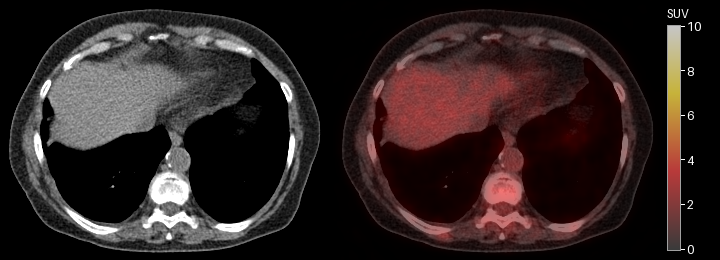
[18F]FDG PET/CT, axial slice; left: CT; right: fused PET/CT.
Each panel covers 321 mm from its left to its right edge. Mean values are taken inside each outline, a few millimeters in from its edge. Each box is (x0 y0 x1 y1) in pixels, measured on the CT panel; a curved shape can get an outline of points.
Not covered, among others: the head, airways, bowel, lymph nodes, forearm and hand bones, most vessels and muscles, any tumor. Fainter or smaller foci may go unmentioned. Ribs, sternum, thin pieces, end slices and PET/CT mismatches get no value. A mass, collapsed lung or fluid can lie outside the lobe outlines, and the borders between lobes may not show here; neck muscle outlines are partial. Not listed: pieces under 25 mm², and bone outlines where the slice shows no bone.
Lower chest and upper abdomen.
Anatomy and uptake:
Liver: (49 62 177 147); SUVmean about 2.2
Left lower lobe: (186 92 288 221); SUVmean about 0.5, well below the liver
Right lower lobe: (41 101 169 221); SUVmean about 0.5, well below the liver
Left upper lobe: (246 59 282 94)
Aorta: (166 147 191 171); SUVmean about 1.8, below the liver
Inferior vena cava: (132 115 154 131); SUVmean about 1.4, below the liver
Left deep back muscles: (175 224 214 241); SUVmean about 1.2
Right deep back muscles: (126 224 165 240); SUVmean about 1.1
Vertebra: (152 181 188 204) and (143 212 197 228)
Right ribs: (64 55 78 69) and (39 81 49 97) and (35 133 42 161) and outline 67,209 92,224 119,229 105,234 90,231 78,223
Left ribs: (281 82 291 101) and (287 136 294 167) and (215 221 249 231)